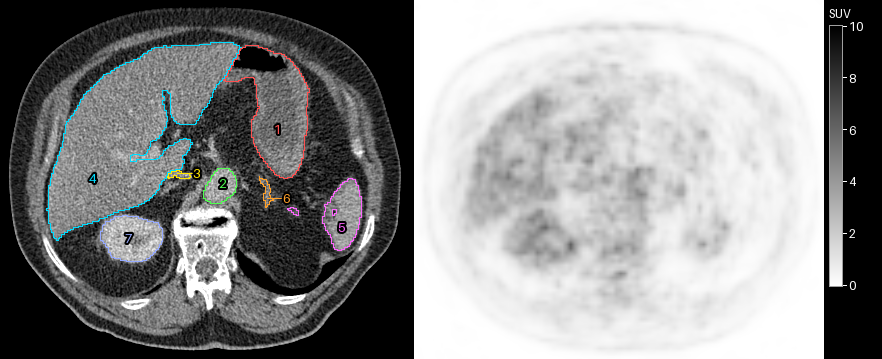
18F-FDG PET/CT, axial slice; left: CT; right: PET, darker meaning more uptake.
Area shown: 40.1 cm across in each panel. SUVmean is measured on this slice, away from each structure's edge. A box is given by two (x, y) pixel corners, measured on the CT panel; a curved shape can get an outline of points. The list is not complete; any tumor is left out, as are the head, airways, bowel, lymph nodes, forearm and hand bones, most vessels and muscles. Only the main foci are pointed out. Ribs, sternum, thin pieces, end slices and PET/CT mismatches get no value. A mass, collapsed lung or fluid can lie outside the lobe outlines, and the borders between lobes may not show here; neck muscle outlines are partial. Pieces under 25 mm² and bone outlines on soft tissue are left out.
Level of the lung bases and upper abdomen.
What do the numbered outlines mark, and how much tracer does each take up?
1: stomach, SUVmean 1.0
2: aorta, SUVmean 3.5
3: inferior vena cava
4: liver, SUVmean 2.3
5: spleen
6: left adrenal gland
7: right kidney, SUVmean 3.6
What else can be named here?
Right adrenal gland: (160, 182)-(178, 195)
Left lower lobe: outline (239, 251) (258, 265) (274, 284) (290, 290) (309, 287) (319, 278) (325, 264) (346, 258) (309, 291) (283, 294) (260, 286) (243, 271) (237, 257)
Portal and splenic vein: (131, 141)-(161, 160)
Left deep back muscles: (216, 288)-(284, 326); SUVmean 0.9
Right deep back muscles: (134, 288)-(201, 329); SUVmean 1.1
Vertebrae (parts of three levels): (190, 208)-(229, 217) and (174, 219)-(236, 295) and outline (214, 281) (224, 282) (226, 287) (222, 289) (216, 287) (212, 290) (210, 293) (212, 307) (207, 309) (207, 301) (202, 292) (194, 289) (190, 295) (190, 288) (194, 282) (202, 282) (207, 285); SUVmean 2.9
Right ribs: (43, 239)-(76, 281) and (177, 264)-(182, 272) and (122, 299)-(150, 309)
Left ribs: (351, 148)-(363, 157) and (359, 216)-(373, 250) and (231, 260)-(235, 269) and (273, 295)-(304, 303)
Increased uptake in or close to the right kidney lies at (107, 221)-(140, 254), (114, 211)-(127, 223) and (153, 240)-(160, 251); brightest of these: peak SUV 6.1 in this picture.